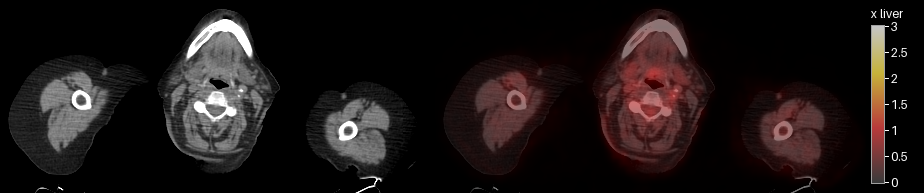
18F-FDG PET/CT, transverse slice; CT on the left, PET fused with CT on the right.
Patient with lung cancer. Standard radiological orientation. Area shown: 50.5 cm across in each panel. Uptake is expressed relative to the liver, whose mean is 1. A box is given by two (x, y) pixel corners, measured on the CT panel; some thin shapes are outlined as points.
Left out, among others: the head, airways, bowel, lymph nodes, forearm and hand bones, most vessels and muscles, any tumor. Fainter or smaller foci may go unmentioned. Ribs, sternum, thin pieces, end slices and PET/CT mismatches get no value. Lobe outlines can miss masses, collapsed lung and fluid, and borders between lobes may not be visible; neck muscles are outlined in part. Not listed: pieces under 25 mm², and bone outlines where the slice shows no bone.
Level of the middle cervical spine.
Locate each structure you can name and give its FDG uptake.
Left humerus (339, 121)-(357, 140): mean uptake 0.5 times the liver's. The right humerus is at (72, 90)-(90, 109), mean uptake 0.4 times the liver's. Cervical vertebrae (parts of two levels) at (209, 92)-(223, 103) and outline (223, 99) (229, 107) (235, 109) (233, 115) (225, 114) (215, 119) (203, 111) (198, 111) (195, 107) (196, 102) (203, 103) (206, 111) (215, 118) (221, 115) (226, 109) (225, 106) (219, 104) and (206, 99)-(211, 103).